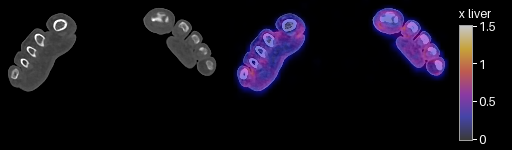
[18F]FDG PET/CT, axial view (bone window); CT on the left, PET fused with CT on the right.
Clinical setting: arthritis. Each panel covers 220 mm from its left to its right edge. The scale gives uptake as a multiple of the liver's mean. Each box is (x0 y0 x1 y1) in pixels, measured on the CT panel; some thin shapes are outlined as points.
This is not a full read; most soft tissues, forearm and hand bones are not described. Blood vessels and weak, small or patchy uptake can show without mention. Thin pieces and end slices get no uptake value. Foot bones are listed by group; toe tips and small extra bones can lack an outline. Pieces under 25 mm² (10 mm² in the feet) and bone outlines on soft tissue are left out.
The slice passes through the ankles or feet.
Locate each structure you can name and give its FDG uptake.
[{"structure": "left toe bones", "location": "(151 11 170 23) and (180 22 188 32) and (192 34 199 43) and (200 47 206 55) and (207 60 211 67)"}, {"structure": "right toe bones", "location": "(52 19 67 32) and (34 33 44 46) and (26 45 36 56) and (20 57 28 67) and (11 70 18 78)"}]